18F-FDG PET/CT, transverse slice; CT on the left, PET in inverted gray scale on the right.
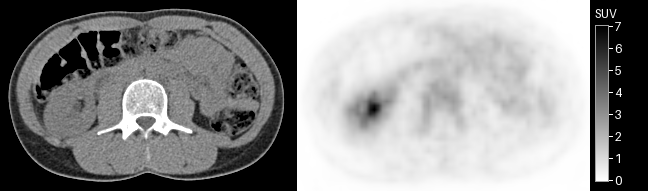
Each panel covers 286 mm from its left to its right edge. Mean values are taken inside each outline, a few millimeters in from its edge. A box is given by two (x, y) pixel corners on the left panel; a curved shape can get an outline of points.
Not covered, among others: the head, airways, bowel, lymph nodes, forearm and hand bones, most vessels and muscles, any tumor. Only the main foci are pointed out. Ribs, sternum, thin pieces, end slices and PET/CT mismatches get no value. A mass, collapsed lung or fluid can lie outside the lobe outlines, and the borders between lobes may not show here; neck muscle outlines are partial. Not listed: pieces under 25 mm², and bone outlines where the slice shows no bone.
Abdomen.
Right kidney, (43, 88)-(95, 133), SUVmean 2.9. The aorta is at (146, 63)-(161, 76). Inferior vena cava at (125, 69)-(136, 78). The left deep back muscles are at (152, 133)-(213, 170), SUVmean 0.6. Right deep back muscles (76, 136)-(144, 172): SUVmean 0.6. Left psoas, (168, 80)-(191, 121), SUVmean 0.9. The right psoas is at (99, 85)-(121, 122), SUVmean 0.9. Vertebra outline (137, 80) (159, 83) (165, 94) (165, 115) (171, 122) (191, 132) (179, 128) (169, 128) (165, 133) (156, 128) (148, 130) (157, 121) (156, 117) (140, 115) (135, 122) (141, 128) (134, 128) (125, 138) (121, 128) (99, 133) (122, 121) (123, 96) (128, 86): SUVmean 2.1.
Increased uptake in or close to the right kidney lies at (68, 99)-(84, 117); peak above SUV 7, the top of the scale.